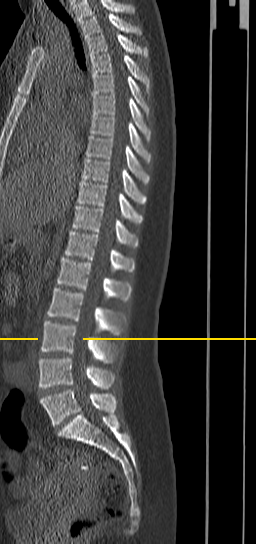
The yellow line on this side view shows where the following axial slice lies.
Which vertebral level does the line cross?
Level: L3.
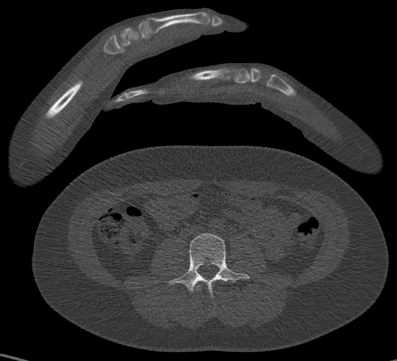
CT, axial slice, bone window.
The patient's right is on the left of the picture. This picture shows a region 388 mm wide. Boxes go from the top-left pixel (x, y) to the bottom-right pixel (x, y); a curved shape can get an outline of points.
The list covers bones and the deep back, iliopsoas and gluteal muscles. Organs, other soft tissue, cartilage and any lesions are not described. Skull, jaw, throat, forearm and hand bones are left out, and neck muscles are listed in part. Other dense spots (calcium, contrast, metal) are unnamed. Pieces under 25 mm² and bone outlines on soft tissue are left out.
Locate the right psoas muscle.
At (153, 237) to (186, 276).
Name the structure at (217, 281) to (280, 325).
Left paraspinal muscles.
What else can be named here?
Left psoas muscle: (230, 235) to (264, 271)
Right paraspinal muscles: (137, 286) to (207, 325)
L3: outline (201, 234) (220, 237) (224, 243) (226, 267) (249, 277) (233, 282) (211, 280) (210, 291) (208, 281) (219, 268) (202, 264) (196, 273) (206, 280) (197, 280) (192, 291) (183, 282) (170, 284) (168, 281) (187, 273) (191, 240)